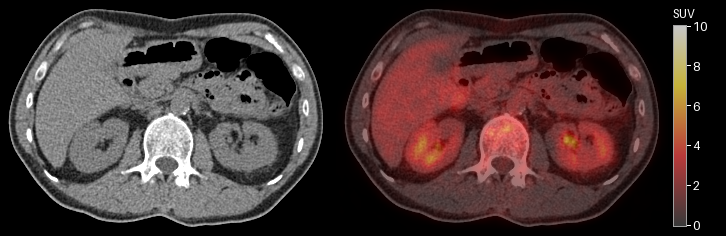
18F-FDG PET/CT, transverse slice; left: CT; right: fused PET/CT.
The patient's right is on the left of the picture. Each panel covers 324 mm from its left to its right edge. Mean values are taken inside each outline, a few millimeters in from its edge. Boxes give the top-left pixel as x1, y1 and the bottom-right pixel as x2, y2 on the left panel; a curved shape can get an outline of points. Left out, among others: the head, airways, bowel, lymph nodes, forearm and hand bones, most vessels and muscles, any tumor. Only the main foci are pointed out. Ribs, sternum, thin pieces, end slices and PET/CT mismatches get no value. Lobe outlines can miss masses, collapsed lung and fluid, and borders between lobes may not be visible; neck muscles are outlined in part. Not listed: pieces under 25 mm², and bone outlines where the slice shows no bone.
The slice passes through the abdomen.
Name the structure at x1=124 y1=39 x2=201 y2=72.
Stomach, SUVmean about 0.6.
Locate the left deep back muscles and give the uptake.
At x1=173 y1=181 x2=255 y2=215; SUVmean about 0.8.
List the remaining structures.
Left kidney: x1=210 y1=122 x2=276 y2=170; SUVmean about 3.0
Inferior vena cava: x1=136 y1=101 x2=152 y2=109
Right deep back muscles: x1=77 y1=178 x2=159 y2=210; SUVmean about 0.7
Pancreas: x1=137 y1=68 x2=178 y2=98; SUVmean about 2.1
Liver: x1=36 y1=30 x2=130 y2=166; SUVmean about 2.3
Aorta: x1=171 y1=91 x2=190 y2=113; SUVmean about 2.2
Left psoas: x1=194 y1=131 x2=212 y2=169; SUVmean about 0.9
Left ribs: x1=294 y1=67 x2=303 y2=78 and x1=302 y1=101 x2=307 y2=113 and x1=297 y1=139 x2=303 y2=150 and x1=268 y1=176 x2=281 y2=183
Gallbladder: x1=110 y1=65 x2=115 y2=73
Vertebra: x1=122 y1=113 x2=201 y2=186; SUVmean about 2.8 away from the foci
Right psoas: x1=125 y1=131 x2=139 y2=163; SUVmean about 0.9
Right ribs: x1=36 y1=62 x2=46 y2=78 and x1=27 y1=93 x2=32 y2=106 and x1=27 y1=128 x2=32 y2=140 and x1=45 y1=171 x2=56 y2=180
Right kidney: x1=70 y1=119 x2=127 y2=172; SUVmean about 3.5
Increased uptake in or close to the left kidney lies at x1=227 y1=133 x2=242 y2=149 and x1=263 y1=140 x2=269 y2=155; highest among them: peak SUV 6.0 in this picture. On PET there is increased uptake at x1=77 y1=134 x2=106 y2=165, in or next to the right kidney (peak SUV 5.8 in this picture).
There is a focus of increased uptake in the spine (peak SUV 5.4 in this picture), at x1=162 y1=123 x2=177 y2=134. A focus of increased uptake lies in the spine, at x1=152 y1=129 x2=157 y2=135; peak SUV 4.7 in this picture.